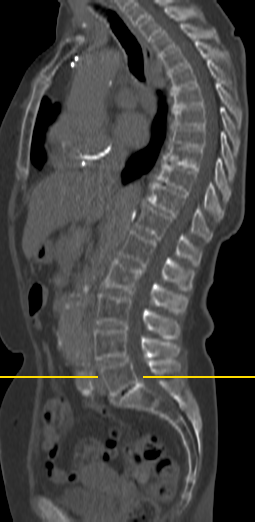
Sagittal CT along the spine; the yellow line, broken over the vertebra, marks the level of the next picture.
The line crosses the L5 vertebral body.
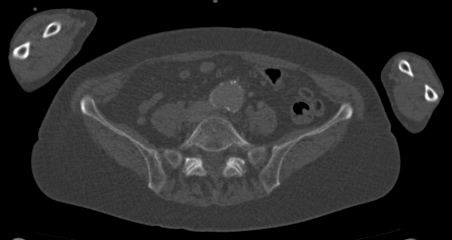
Axial CT, bone window.
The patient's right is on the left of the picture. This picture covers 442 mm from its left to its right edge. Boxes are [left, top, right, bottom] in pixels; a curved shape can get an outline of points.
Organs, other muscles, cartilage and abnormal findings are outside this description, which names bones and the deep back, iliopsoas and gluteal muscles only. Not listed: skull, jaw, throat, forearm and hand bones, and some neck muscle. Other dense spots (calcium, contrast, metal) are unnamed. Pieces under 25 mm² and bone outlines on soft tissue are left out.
[{"structure": "L5 vertebra", "location": "[181, 116, 249, 151] and [224, 164, 240, 175] and [189, 163, 204, 175]"}, {"structure": "left ilium", "location": "outline 344,103 352,106 348,119 339,120 320,134 295,143 281,160 278,185 269,192 265,191 259,175 272,157 273,146 280,146 328,123"}, {"structure": "right ilium", "location": "outline 85,93 91,95 95,108 108,123 157,152 164,173 160,191 153,191 149,186 149,169 142,153 126,137 82,112 79,101"}, {"structure": "sacrum", "location": "[164, 149, 192, 166] and [247, 146, 264, 165] and [238, 158, 244, 163]"}, {"structure": "left deep back muscles", "location": "[221, 180, 260, 203]"}, {"structure": "right deep back muscles", "location": "[167, 176, 209, 205]"}, {"structure": "left gluteus medius", "location": "[282, 123, 346, 177]"}, {"structure": "right gluteus medius", "location": "outline 87,118 131,144 141,156 146,174 142,177 108,154 85,129"}, {"structure": "left psoas", "location": "[247, 107, 275, 132]"}, {"structure": "left iliacus", "location": "[275, 129, 303, 143]"}, {"structure": "right psoas", "location": "[152, 104, 184, 134]"}, {"structure": "right iliacus", "location": "[116, 124, 149, 143]"}]